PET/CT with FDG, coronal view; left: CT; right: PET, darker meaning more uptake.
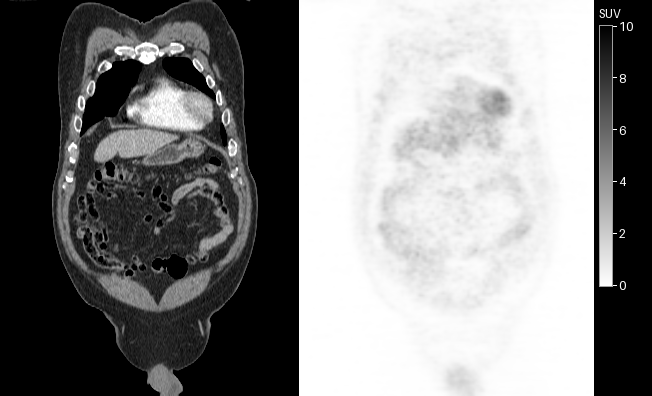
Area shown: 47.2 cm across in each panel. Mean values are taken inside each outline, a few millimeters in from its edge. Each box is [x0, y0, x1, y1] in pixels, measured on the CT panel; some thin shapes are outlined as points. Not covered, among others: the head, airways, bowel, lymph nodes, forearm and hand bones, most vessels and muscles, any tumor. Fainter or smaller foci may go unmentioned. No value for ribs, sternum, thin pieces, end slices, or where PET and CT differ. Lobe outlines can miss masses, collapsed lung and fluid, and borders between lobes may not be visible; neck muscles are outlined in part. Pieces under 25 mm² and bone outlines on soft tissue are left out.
The plane lies in the front part of the trunk.
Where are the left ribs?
At [192, 58, 202, 70] and [206, 77, 213, 87] and [216, 90, 221, 104] and [222, 109, 228, 125] and [228, 139, 236, 147].
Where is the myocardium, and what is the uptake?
At [178, 90, 212, 127]; SUVmean 2.9, above the liver.
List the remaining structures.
Right upper lobe: [96, 60, 140, 89]; SUVmean 0.5, well below the liver
Sternum: [134, 41, 158, 63]
Right ventricle: [135, 79, 201, 130]; SUVmean 1.7, similar to the liver
Left upper lobe: outline 164,58 187,58 195,70 202,75 205,85 212,92 214,98 191,83 178,80 169,74 162,63 and [220, 126, 226, 144]; SUVmean 0.3, well below the liver
Left ventricle: [192, 99, 207, 115]
Right ribs: [98, 62, 106, 70] and [86, 81, 94, 93] and [78, 96, 83, 110] and [74, 116, 81, 130]
Right atrium: [127, 105, 144, 117]; SUVmean 1.4, below the liver
Stomach: [142, 139, 203, 166]; SUVmean 1.0, below the liver
Liver: [94, 129, 177, 162]; SUVmean 2.0
Right middle lobe: [81, 86, 130, 132]; SUVmean 0.4, well below the liver